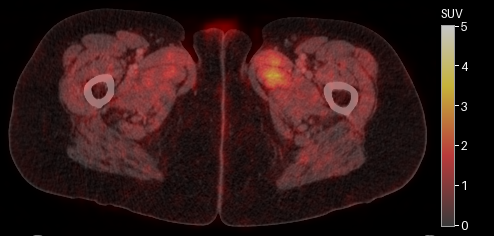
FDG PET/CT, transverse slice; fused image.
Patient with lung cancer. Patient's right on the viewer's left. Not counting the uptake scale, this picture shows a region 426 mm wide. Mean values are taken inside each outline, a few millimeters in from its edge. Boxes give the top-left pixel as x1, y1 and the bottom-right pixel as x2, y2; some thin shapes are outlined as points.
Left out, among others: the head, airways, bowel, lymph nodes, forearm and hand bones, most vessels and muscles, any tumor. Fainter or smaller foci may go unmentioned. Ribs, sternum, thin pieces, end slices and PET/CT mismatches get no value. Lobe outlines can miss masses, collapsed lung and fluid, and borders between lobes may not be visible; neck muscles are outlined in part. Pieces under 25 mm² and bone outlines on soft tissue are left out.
Upper thighs.
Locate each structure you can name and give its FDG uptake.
| Structure | Location | Uptake |
|---|---|---|
| left gluteus maximus | x1=288 y1=126 x2=360 y2=183 | SUVmean 0.7 |
| right gluteus maximus | x1=75 y1=123 x2=154 y2=176 | SUVmean 0.5 |
| left femur | x1=324 y1=81 x2=357 y2=115 | SUVmean 0.7 |
| right femur | x1=84 y1=74 x2=113 y2=107 | SUVmean 0.7 |